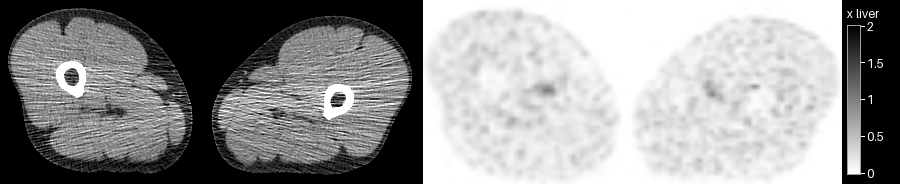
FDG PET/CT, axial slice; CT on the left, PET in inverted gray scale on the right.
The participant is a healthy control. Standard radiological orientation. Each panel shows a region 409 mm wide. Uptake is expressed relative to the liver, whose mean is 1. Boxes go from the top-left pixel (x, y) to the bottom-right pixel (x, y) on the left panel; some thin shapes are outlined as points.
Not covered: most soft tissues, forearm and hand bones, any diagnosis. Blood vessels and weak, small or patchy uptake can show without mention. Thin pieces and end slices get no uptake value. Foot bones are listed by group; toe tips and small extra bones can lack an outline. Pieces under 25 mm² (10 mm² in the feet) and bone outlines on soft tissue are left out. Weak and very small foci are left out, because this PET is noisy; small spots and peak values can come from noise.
Thigh level.
Anatomy and uptake:
Left femur: (323, 83) to (354, 119); mean uptake 0.1 times the liver's
Right femur: (55, 60) to (86, 97); mean uptake 0.1 times the liver's